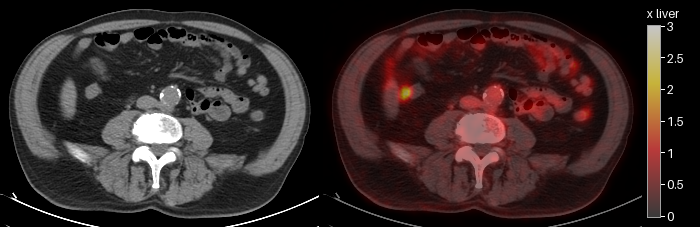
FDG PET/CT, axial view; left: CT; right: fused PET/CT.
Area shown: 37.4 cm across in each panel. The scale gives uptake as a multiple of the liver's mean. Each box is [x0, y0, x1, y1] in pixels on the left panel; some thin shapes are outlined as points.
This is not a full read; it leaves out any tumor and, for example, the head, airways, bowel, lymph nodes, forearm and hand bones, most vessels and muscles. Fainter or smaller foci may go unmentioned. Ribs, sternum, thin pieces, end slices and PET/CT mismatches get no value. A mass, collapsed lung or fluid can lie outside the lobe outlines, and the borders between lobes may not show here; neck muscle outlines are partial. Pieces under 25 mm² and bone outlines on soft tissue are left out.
Level of the iliac crests.
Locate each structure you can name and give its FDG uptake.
Anatomy and uptake:
Liver: [60, 80, 76, 116]
Aorta: [160, 85, 180, 106]; about 1.0 x liver
IVC: [137, 96, 155, 107]
Left paraspinal muscles: [163, 162, 213, 203]; about 0.3 x liver
Right paraspinal muscles: [98, 158, 150, 199]; about 0.3 x liver
Left psoas muscle: [184, 119, 210, 151]; about 0.3 x liver
Right psoas muscle: [103, 111, 134, 146]; about 0.3 x liver
Right iliac bone: [73, 149, 86, 160]
Vertebrae (parts of two levels): [134, 113, 181, 142] and [132, 146, 146, 161] and [169, 147, 181, 158] and outline 145,150 157,160 167,153 174,155 172,161 166,162 160,168 157,187 153,187 153,172 150,164 140,157; about 0.7 x liver
Further areas of uptake in the abdomen or pelvis: [79, 89, 85, 97]; up to 2.5 x liver.